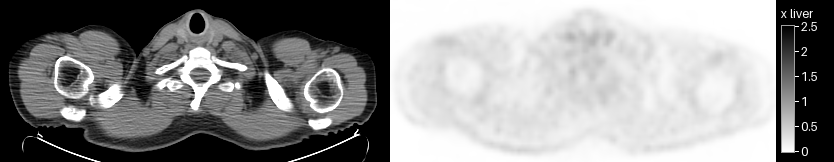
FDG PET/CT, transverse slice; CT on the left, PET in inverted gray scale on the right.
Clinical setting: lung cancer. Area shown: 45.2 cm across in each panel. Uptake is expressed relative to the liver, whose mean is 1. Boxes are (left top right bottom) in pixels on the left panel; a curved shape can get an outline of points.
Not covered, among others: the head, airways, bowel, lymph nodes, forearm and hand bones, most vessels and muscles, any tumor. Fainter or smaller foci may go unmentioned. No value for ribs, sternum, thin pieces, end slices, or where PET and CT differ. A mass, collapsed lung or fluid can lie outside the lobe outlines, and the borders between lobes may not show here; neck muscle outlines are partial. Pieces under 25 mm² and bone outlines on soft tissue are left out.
Level of the thoracic inlet.
The left thyroid lobe is at (209 30 213 41). Right thyroid lobe at (177 28 186 39). Left deep back muscles (203 87 225 111): mean uptake 0.4 times the liver's. The right deep back muscles are at (170 86 191 109), mean uptake 0.4 times the liver's. The left clavicle is at (267 76 292 110), mean uptake 0.1 times the liver's. Right clavicle: (91 85 120 106). Left humerus (304 68 342 112): mean uptake 0.1 times the liver's. The right humerus is at (54 56 92 98), mean uptake 0.1 times the liver's. The left scapula is at (301 100 330 128), mean uptake 0.2 times the liver's. Right scapula, (62 91 92 119), mean uptake 0.3 times the liver's. Vertebrae (parts of three levels) at (189 47 209 56) and outline 190,59 208,59 221,72 219,78 206,88 196,109 191,106 195,98 194,89 181,78 178,71 and (168 80 181 91) and (219 83 233 91). The right ribs are at (156 58 183 73) and (158 79 169 87). The left rib is at (215 58 245 70).